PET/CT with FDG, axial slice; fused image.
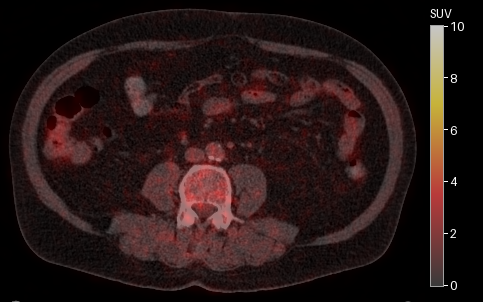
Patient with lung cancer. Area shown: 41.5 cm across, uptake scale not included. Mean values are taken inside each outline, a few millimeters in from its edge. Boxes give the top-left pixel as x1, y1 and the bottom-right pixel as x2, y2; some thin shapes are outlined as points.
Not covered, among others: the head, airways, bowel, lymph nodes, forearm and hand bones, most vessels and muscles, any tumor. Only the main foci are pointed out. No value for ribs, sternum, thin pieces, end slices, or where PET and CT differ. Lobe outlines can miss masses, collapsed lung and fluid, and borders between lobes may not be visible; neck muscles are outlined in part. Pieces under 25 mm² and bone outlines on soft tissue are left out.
The slice passes through the abdomen.
Aorta at x1=205 y1=142 x2=222 y2=158. The inferior vena cava is at x1=185 y1=148 x2=204 y2=161, SUVmean about 1.6. The left deep back muscles are at x1=206 y1=226 x2=277 y2=268, SUVmean about 0.9. Right deep back muscles, x1=123 y1=223 x2=194 y2=264, SUVmean about 1.1. Left psoas x1=232 y1=165 x2=265 y2=215: SUVmean about 0.9. Right psoas x1=146 y1=163 x2=179 y2=208: SUVmean about 1.1. The vertebrae (parts of two levels) are at x1=177 y1=165 x2=242 y2=227 and x1=186 y1=216 x2=193 y2=225 and x1=212 y1=219 x2=219 y2=227, SUVmean about 2.2.